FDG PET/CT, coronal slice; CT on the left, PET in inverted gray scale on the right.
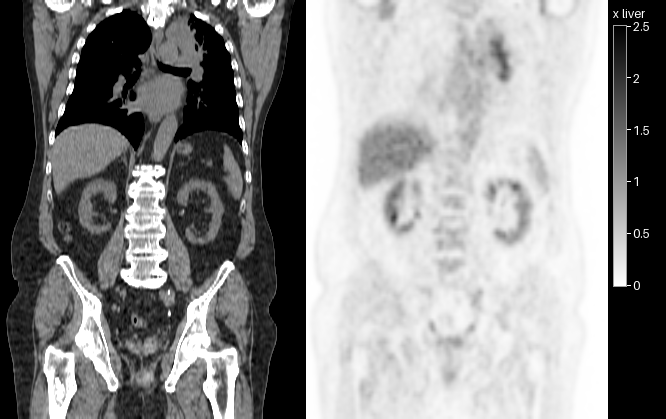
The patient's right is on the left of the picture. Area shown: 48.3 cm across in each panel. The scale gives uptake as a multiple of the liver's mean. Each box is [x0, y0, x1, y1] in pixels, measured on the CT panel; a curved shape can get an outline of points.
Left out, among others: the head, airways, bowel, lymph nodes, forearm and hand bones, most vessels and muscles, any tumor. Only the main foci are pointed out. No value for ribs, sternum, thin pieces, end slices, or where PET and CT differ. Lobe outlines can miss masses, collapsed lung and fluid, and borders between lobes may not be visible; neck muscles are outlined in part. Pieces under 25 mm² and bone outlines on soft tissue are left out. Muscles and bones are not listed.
The plane lies in the middle of the trunk.
Right adrenal gland: [121, 150, 126, 165]. Left kidney, outline 191,178 196,178 197,181 211,181 223,206 217,234 213,240 208,240 207,243 192,243 186,237 186,228 190,228 193,235 196,235 197,238 203,238 206,231 209,230 209,225 213,218 213,213 208,212 212,200 205,190 189,190 185,205 180,205 178,202 178,191, mean uptake 0.9 times the liver's. Right kidney [79, 178, 116, 234]: mean uptake 1.1 times the liver's. Liver [53, 125, 128, 193]: mean uptake on this slice 1.1 times the whole liver's mean. The left lower lobe is at [175, 78, 242, 143], mean uptake 0.2 times the liver's. Right lower lobe [56, 75, 143, 149] and [129, 91, 135, 99] and [123, 72, 129, 77] and [124, 97, 126, 102]: mean uptake 0.3 times the liver's. Right middle lobe: [74, 84, 85, 90] and [91, 81, 96, 83]. Left upper lobe [195, 19, 232, 80] and [189, 81, 192, 87] and [191, 16, 194, 18]: mean uptake 0.2 times the liver's. Right upper lobe [75, 9, 150, 87]: mean uptake 0.2 times the liver's. Spleen, [223, 144, 242, 199], mean uptake 0.6 times the liver's. The stomach is at [177, 144, 191, 152]. Left atrium [140, 81, 177, 112]: mean uptake 0.7 times the liver's. Aorta, [159, 28, 190, 62] and [154, 113, 177, 158], mean uptake 0.7 times the liver's. The left iliac vein is at [163, 291, 174, 305]. Portal and splenic vein: [207, 163, 212, 165]. Pulmonary artery, [176, 56, 192, 68], mean uptake 0.7 times the liver's.
A focus of increased uptake lies in the chest, left of the midline, next to the pulmonary artery, at [189, 44, 201, 68]; peak uptake 1.7 times the liver's mean.